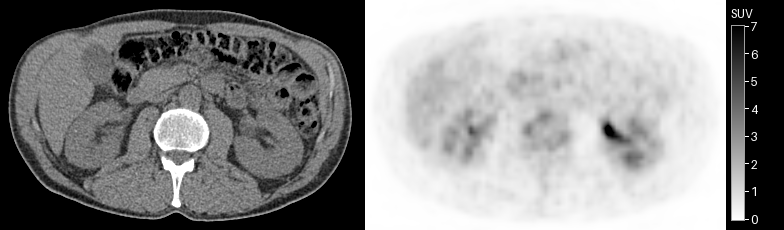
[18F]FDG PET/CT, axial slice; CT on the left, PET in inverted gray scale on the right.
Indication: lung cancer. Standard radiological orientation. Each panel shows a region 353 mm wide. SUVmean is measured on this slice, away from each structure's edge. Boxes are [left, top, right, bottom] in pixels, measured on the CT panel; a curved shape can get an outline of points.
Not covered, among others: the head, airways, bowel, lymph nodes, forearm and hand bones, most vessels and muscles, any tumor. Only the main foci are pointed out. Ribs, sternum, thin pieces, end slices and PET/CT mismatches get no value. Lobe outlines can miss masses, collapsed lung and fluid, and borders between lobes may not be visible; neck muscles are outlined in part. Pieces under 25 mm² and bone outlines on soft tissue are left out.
The slice passes through the abdomen.
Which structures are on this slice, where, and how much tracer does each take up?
[{"structure": "gallbladder", "location": "[81, 43, 111, 82]", "uptake": "SUVmean 1.4"}, {"structure": "left kidney", "location": "[235, 114, 302, 176]", "uptake": "SUVmean 2.3"}, {"structure": "right kidney", "location": "[66, 102, 119, 167]", "uptake": "SUVmean 2.2"}, {"structure": "liver", "location": "[38, 30, 122, 152]", "uptake": "SUVmean 1.6"}, {"structure": "pancreas", "location": "[146, 68, 176, 82]", "uptake": "SUVmean 2.1"}, {"structure": "aorta", "location": "[178, 85, 200, 106]", "uptake": "SUVmean 1.4"}, {"structure": "inferior vena cava", "location": "[151, 91, 168, 101]"}, {"structure": "left deep back muscles", "location": "[183, 170, 256, 210]", "uptake": "SUVmean 0.6"}, {"structure": "right deep back muscles", "location": "[94, 168, 171, 209]", "uptake": "SUVmean 0.6"}, {"structure": "left psoas", "location": "[208, 110, 230, 158]", "uptake": "SUVmean 0.5"}, {"structure": "right psoas", "location": "[129, 111, 151, 156]", "uptake": "SUVmean 0.9"}, {"structure": "vertebra", "location": "[154, 110, 208, 150] and outline 163,159 177,167 193,160 193,169 186,170 180,179 177,191 179,206 172,204 174,180 171,171 163,164", "uptake": "SUVmean 2.3"}]
On PET there is increased uptake at [237, 122, 264, 142] and [262, 155, 267, 160], in or next to the left kidney (brightest of these: peak above SUV 7, the top of the scale). On PET there is increased uptake at [104, 127, 110, 134], in or next to the right kidney (peak SUV 5.0 in this picture).